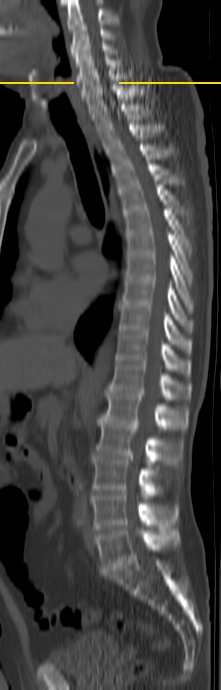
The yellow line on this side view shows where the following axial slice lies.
The line crosses the C6 vertebral body.
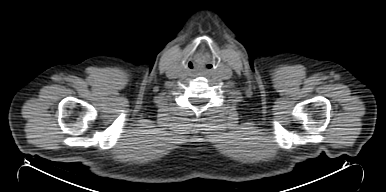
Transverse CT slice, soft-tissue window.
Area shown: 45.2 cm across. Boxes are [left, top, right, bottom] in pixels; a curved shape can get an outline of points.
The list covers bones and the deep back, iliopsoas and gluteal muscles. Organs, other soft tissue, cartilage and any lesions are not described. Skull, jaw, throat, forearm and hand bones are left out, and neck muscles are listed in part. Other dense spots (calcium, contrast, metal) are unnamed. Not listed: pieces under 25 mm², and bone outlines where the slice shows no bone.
| Structure | Location |
|---|---|
| C6 | [173, 78, 222, 115] |
| part of C7 | [214, 96, 221, 100] |
| left clavicle | [276, 123, 293, 147] |
| right clavicle | [96, 115, 123, 147] |
| left humerus | [294, 96, 330, 132] |
| right humerus | [58, 97, 95, 134] |
| left scapula | [293, 129, 321, 143] |
| right scapula | [66, 134, 97, 145] |
| left paraspinal muscles (part) | [204, 112, 219, 132] |
| right paraspinal muscles (part) | [171, 113, 188, 131] |